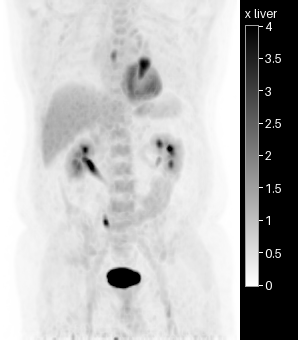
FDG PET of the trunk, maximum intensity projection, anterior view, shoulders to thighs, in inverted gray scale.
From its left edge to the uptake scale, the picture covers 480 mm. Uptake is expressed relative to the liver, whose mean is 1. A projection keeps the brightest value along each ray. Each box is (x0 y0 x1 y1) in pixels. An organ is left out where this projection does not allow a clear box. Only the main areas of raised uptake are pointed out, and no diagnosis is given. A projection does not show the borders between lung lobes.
Organs that stand out:
- Heart: (94 57 162 105); peak uptake 2.5 times the liver's mean
- Liver: (40 84 136 170); projected value about 1.1 x the liver's mean
- Spleen: (140 95 183 123); projected value about 0.7 x the liver's mean
- Left kidney: (147 132 182 180); peak above 4 times the liver's mean, the top of the scale
- Right kidney: (64 139 97 190); peak above 4 times the liver's mean, the top of the scale
- Urinary bladder: (105 267 141 290); peak above 4 times the liver's mean, the top of the scale
A focus of increased uptake lies in the chest, left of the midline, at (137 57 150 80); peak above 4 times the liver's mean, the top of the scale. A focus of increased uptake lies in the chest, near the midline, at (109 49 117 63); peak uptake 2.3 times the liver's mean.
Further increased uptake at (102 217 109 225) (peak above 4 times the liver's mean, the top of the scale) lies outside the named organs, though on this projection it may overlap them.